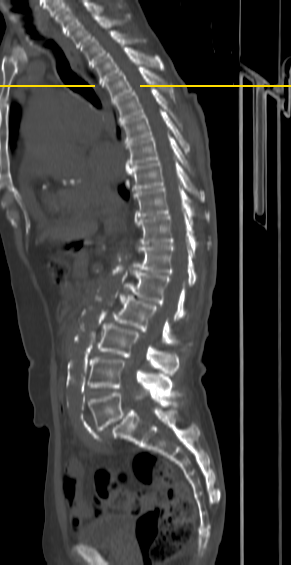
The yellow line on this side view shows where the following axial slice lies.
The line runs through the body of T5.
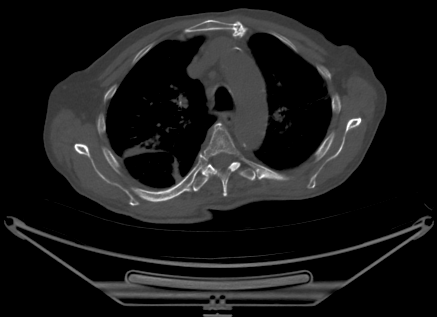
CT, axial slice, bone window.
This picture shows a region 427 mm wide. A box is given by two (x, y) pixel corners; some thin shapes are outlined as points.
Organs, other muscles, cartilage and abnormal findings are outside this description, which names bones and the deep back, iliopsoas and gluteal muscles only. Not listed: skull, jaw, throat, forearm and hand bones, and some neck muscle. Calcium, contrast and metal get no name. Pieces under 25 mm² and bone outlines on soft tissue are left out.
Labeled structures:
T5 vertebra: (204, 124)-(235, 157) and (211, 163)-(239, 194)
Part of T6: (193, 165)-(215, 190) and (241, 170)-(254, 179)
Left 2nd rib: (277, 36)-(296, 51)
Left 3rd rib: (318, 67)-(330, 80)
Left 4th rib: (332, 97)-(340, 113)
Left 5th rib: (314, 136)-(331, 161)
Left 6th rib: outline (240, 155) (247, 161) (289, 178) (285, 180) (259, 178) (251, 166) (240, 159)
Right 2nd rib: (132, 45)-(150, 64)
Right 3rd rib: (104, 86)-(115, 102)
Right 4th rib: (98, 116)-(105, 136)
Right 5th rib: (104, 149)-(120, 174)
Right 6th rib: outline (200, 154) (204, 154) (206, 160) (188, 190) (160, 200) (144, 196) (143, 192) (164, 192) (176, 185) (197, 164)
Sternum: (185, 20)-(234, 32)
Left scapula: outline (351, 118) (360, 118) (360, 123) (348, 130) (338, 154) (323, 165) (315, 178) (315, 185) (309, 187) (308, 184) (312, 176) (326, 159) (339, 148) (346, 124)
Right scapula: outline (78, 143) (88, 147) (96, 168) (110, 181) (126, 188) (138, 202) (137, 204) (131, 204) (129, 196) (119, 186) (106, 181) (98, 174) (91, 160) (75, 150) (74, 146)
Left deep back muscles: (229, 176)-(253, 192)
Right deep back muscles: (197, 178)-(219, 198)